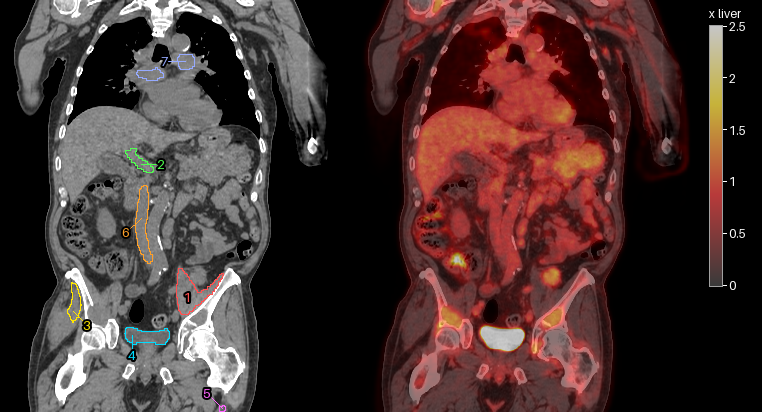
[18F]FDG PET/CT, coronal reformat; left: CT; right: fused PET/CT.
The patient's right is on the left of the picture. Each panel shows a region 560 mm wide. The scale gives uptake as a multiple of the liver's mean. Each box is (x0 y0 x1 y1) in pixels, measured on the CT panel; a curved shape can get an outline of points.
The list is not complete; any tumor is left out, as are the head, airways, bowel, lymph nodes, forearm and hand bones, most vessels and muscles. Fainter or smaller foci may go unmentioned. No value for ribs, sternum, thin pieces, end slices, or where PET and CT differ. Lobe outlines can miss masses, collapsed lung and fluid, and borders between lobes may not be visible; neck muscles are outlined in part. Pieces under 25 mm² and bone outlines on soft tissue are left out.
The plane lies in the middle of the trunk.
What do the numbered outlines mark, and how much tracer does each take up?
1: left iliopsoas muscle, about 0.3 x liver
2: portal or splenic vein, about 0.8 x liver
3: right gluteus minimus, about 0.2 x liver
4: bladder, peak above the display maximum of 2.5 x liver
5: left gluteus maximus
6: IVC, about 0.8 x liver
7: pulmonary artery, about 0.9 x liver
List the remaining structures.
Gallbladder: (97 154 123 175); about 0.4 x liver
Right kidney: (96 210 115 238)
Liver: (61 107 192 203); mean uptake on this slice 1.0 times the whole liver's mean
Lower lobe of the left lung: outline 224,114 224,115 225,116 230,116 231,115 231,114 232,114 232,115 233,116 235,116 236,121 237,122 239,122 240,123 241,123 241,124 242,125 247,125 248,126 252,126 252,127 255,129 259,129 259,137 257,137 257,136 256,135 255,135 254,134 254,133 252,131 251,131 251,130 249,128 246,128 244,125 237,125 236,124 226,124 225,125 220,125 221,124 221,122 222,121 222,119 223,118 223,116 224,115
Lower lobe of the right lung: outline 78,92 92,92 114,101 135,105 132,109 107,105 89,107 79,112 69,122; about 0.4 x liver
Middle lobe of the right lung: (78 78 138 103); about 0.4 x liver
Upper lobe of the left lung: (176 13 258 128); about 0.4 x liver
Upper lobe of the right lung: (80 19 150 78); about 0.4 x liver
Pancreas: (179 157 197 176); about 1.0 x liver
Stomach with its contents: (197 129 229 154); about 0.8 x liver
Heart muscle: outline 201,97 209,98 213,101 220,110 220,119 217,124 205,129 184,128 178,122 179,116 190,125 200,125 207,122 213,115 212,111 204,103 197,100 197,98; about 0.9 x liver
Left atrium: (149 79 195 113); about 0.9 x liver
Right atrium: (144 101 166 121); about 0.9 x liver
Left ventricle: (180 100 212 124); about 1.1 x liver
Aorta: (147 191 168 264) and (172 35 189 50); about 0.8 x liver
Left iliac artery: (168 287 175 294)
Left common iliac artery: (161 262 167 270)
Right common iliac artery: (147 264 160 285); about 0.8 x liver
Right iliac artery: (125 299 130 304)
Left iliac vein: (172 309 177 320)
Right iliac vein: (119 305 126 314); about 0.9 x liver
Left gluteus medius: (226 286 241 342); about 0.2 x liver
Right gluteus medius: (50 292 68 332); about 0.2 x liver
Left gluteus minimus: (213 292 228 345); about 0.2 x liver
Right iliopsoas muscle: (85 279 120 323); about 0.5 x liver
Left iliac bone and acetabulum: outline 227,268 232,268 240,282 237,285 228,286 218,296 209,317 213,328 212,335 200,332 192,338 183,340 183,349 189,352 192,360 191,358 186,358 178,352 180,325 208,296 213,294; about 0.8 x liver
Left ischiopubic ramus and ischium: (160 367 173 385); about 0.6 x liver
Right iliac bone and acetabulum: outline 72,268 78,268 85,283 92,305 95,308 95,322 106,324 109,318 113,318 118,325 117,342 113,348 105,348 106,340 102,333 86,326 84,301 79,284 73,281 72,278 65,276 65,273 71,271; about 0.8 x liver
Right ischiopubic ramus: (122 364 134 379)
Left femur: (187 330 244 392); about 0.4 x liver
Right femur: outline 91,327 97,327 102,331 105,339 104,344 101,349 90,349 84,353 82,368 84,382 68,393 64,402 62,402 55,393 57,374 66,363 68,353 73,355 79,351 82,334 85,328; about 0.5 x liver
Left humerus: (308 138 316 153)
Right humerus: (54 0 76 14); about 0.3 x liver
Left scapula: (236 0 253 6); about 0.6 x liver
Right scapula: outline 77,0 99,0 91,3 90,5 81,5 78,17 72,17 71,13 77,6; about 1.1 x liver
Vertebrae (parts of three levels): (149 0 157 2) and (168 0 177 2) and (138 0 186 22) and (151 23 169 36); about 0.6 x liver
Right ribs: (120 0 140 14) and (99 23 107 31) and (87 45 92 53) and (77 66 82 75) and (71 87 76 96) and (67 104 72 113) and (60 125 64 137) and (56 157 60 169) and (59 188 62 193) and (61 201 64 206)
Left ribs: (179 3 200 12) and (213 16 221 22) and (230 34 235 40) and (236 50 241 58) and (244 70 250 78) and (248 88 254 97) and (255 110 261 121) and (259 138 264 151) and (256 170 261 182) and (251 192 256 200)
Further areas of uptake in the abdomen or pelvis: (99 255 108 263); peak above the display maximum of 2.5 x liver.